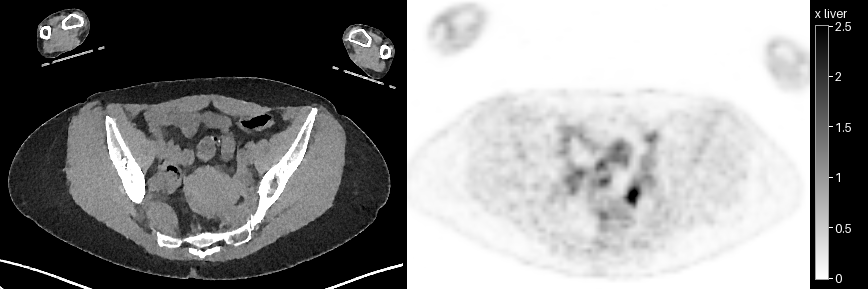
FDG PET/CT, axial view; left: CT; right: PET, darker meaning more uptake.
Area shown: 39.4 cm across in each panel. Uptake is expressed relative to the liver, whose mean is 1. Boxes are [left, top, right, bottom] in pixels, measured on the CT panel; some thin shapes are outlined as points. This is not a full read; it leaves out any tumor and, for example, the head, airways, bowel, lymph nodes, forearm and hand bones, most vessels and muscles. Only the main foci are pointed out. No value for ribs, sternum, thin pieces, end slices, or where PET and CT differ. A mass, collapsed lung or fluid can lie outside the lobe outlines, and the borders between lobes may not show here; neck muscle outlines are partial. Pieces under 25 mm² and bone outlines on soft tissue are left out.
The slice passes through the pelvis.
Structures:
- Left iliac artery: [245, 141, 253, 148]
- Right iliac artery: [156, 139, 163, 146]
- Left iliac vein: [241, 152, 252, 165]
- Right iliac vein: [156, 147, 166, 158]
- Left gluteus maximus: outline 331,181 335,181 337,186 335,194 323,211 267,245 248,251 251,238 271,221; mean uptake 0.3 times the liver's
- Right gluteus maximus: outline 74,181 152,233 158,245 163,247 163,254 148,251 85,208 74,194; mean uptake 0.3 times the liver's
- Left gluteus medius: outline 328,121 338,127 341,135 337,171 309,194 287,201 294,184 318,154; mean uptake 0.3 times the liver's
- Right gluteus medius: outline 79,115 87,116 93,154 113,191 126,202 126,208 104,192 71,177 68,147 71,124; mean uptake 0.3 times the liver's
- Left gluteus minimus: outline 318,118 326,121 320,148 300,177 293,180 291,176 307,152 311,129; mean uptake 0.3 times the liver's
- Right gluteus minimus: outline 96,113 101,119 104,145 118,173 121,188 102,168 94,149 91,119; mean uptake 0.3 times the liver's
- Left iliopsoas: [248, 115, 306, 168]; mean uptake 0.3 times the liver's
- Right iliopsoas: [110, 107, 153, 166]; mean uptake 0.3 times the liver's
- Left ilium: outline 311,109 317,109 317,112 313,116 303,158 260,222 251,226 251,218 259,208 262,178 290,148; mean uptake 0.4 times the liver's
- Right ilium: [105, 116, 144, 201]; mean uptake 0.4 times the liver's
- Sacrum: [187, 223, 250, 257] and [157, 235, 180, 248]; mean uptake 0.5 times the liver's
There is also increased uptake at [220, 188, 230, 202] (peak above 2.5 times the liver's mean, the top of the scale), outside the named organs.